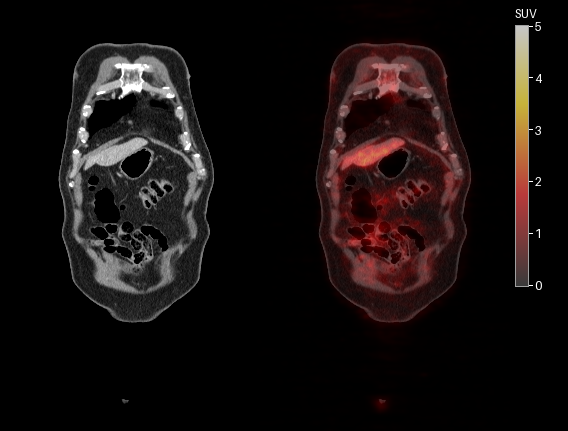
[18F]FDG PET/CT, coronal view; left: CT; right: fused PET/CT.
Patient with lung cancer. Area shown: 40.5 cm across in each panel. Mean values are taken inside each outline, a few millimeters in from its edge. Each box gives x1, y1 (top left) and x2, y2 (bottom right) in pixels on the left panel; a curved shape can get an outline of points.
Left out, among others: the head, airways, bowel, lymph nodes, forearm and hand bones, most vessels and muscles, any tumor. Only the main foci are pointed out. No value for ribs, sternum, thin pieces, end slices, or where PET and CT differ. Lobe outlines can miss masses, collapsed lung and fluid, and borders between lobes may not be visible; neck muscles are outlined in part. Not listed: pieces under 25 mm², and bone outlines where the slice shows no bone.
The plane lies in the front part of the trunk.
[{"structure": "liver", "location": "x1=84 y1=138 x2=146 y2=169", "uptake": "SUVmean about 1.9"}, {"structure": "right middle lobe", "location": "x1=91 y1=97 x2=133 y2=132", "uptake": "SUVmean about 0.3, well below the liver"}, {"structure": "stomach", "location": "x1=119 y1=148 x2=153 y2=179", "uptake": "SUVmean about 0.1, well below the liver"}, {"structure": "sternum", "location": "x1=119 y1=63 x2=142 y2=93"}]